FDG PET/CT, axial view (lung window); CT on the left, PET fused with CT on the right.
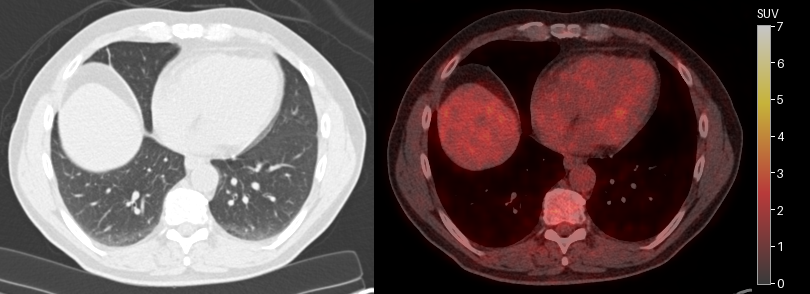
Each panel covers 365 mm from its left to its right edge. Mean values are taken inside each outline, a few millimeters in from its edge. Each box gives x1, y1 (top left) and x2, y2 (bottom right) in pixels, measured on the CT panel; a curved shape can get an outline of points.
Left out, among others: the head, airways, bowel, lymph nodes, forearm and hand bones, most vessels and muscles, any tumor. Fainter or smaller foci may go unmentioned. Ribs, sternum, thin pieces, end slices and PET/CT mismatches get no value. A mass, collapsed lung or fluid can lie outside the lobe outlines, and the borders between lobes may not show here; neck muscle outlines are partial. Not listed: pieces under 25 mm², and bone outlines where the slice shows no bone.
Lower chest and upper abdomen.
| Structure | Location | Uptake |
|---|---|---|
| liver | x1=59 y1=83 x2=140 y2=168 | mean SUV 2.1 |
| lower lobe of the left lung | x1=210 y1=134 x2=317 y2=240 | mean SUV 0.5, well below the liver |
| lower lobe of the right lung | x1=50 y1=114 x2=184 y2=246 | mean SUV 0.6, well below the liver |
| middle lobe of the right lung | outline 116,41 175,43 180,47 177,56 161,69 152,89 149,100 152,131 144,128 138,101 121,75 109,63 84,63 96,50 | mean SUV 0.2, well below the liver |
| upper lobe of the left lung | x1=249 y1=53 x2=317 y2=149 | mean SUV 0.3, well below the liver |
| heart muscle | outline 252,60 269,61 277,69 280,78 277,100 268,123 252,142 230,146 224,141 249,132 266,108 273,85 270,70 266,66 253,66 244,71 226,96 209,110 203,122 199,110 233,70 | mean SUV 1.3, below the liver |
| left atrium | x1=189 y1=124 x2=223 y2=149 | mean SUV 1.4, below the liver |
| right atrium | x1=150 y1=86 x2=195 y2=146 | mean SUV 1.7, below the liver |
| left ventricle | x1=204 y1=67 x2=272 y2=140 | mean SUV 1.8, similar to the liver |
| right ventricle | x1=170 y1=53 x2=251 y2=113 | mean SUV 1.5, below the liver |
| aorta | x1=190 y1=164 x2=218 y2=191 | mean SUV 1.6, below the liver |
| IVC | x1=161 y1=137 x2=183 y2=148 | - |
| left paraspinal muscles | x1=192 y1=243 x2=246 y2=266 | mean SUV 1.0 |
| right paraspinal muscles | x1=133 y1=243 x2=181 y2=268 | mean SUV 1.1 |
| sternum | x1=179 y1=25 x2=198 y2=37 | - |
| vertebrae (parts of two levels) | x1=165 y1=189 x2=206 y2=225 and outline 169,232 180,235 182,238 189,238 192,235 206,232 206,239 195,240 185,253 180,242 167,237 and x1=184 y1=257 x2=189 y2=263 | mean SUV 2.1 |
| right ribs | x1=62 y1=57 x2=80 y2=79 and x1=45 y1=107 x2=52 y2=129 and x1=44 y1=155 x2=52 y2=179 and outline 62,214 67,215 96,249 106,254 96,253 85,245 70,230 | - |
| left ribs | x1=301 y1=63 x2=314 y2=85 and x1=321 y1=115 x2=329 y2=137 and x1=315 y1=157 x2=325 y2=180 and outline 301,212 305,212 305,214 300,223 285,240 282,240 274,248 262,248 274,243 | - |